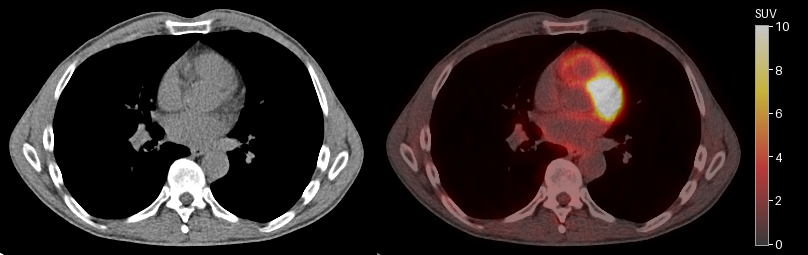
18F-FDG PET/CT, axial slice; CT on the left, PET fused with CT on the right.
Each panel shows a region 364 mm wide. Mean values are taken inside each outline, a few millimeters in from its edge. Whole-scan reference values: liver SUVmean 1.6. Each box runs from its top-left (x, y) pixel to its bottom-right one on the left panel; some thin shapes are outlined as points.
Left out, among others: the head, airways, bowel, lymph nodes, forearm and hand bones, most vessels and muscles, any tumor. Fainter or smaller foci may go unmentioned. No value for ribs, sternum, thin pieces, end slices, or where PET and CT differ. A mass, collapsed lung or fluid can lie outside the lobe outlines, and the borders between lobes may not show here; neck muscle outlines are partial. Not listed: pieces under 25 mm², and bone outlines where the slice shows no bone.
Thoracic level.
Left lower lobe, (211, 116) to (322, 221), SUVmean 0.3, well below the liver. The right lower lobe is at (54, 108) to (177, 218) and (151, 130) to (159, 136), SUVmean 0.3, well below the liver. The right middle lobe is at (57, 37) to (193, 132), SUVmean 0.3, well below the liver. Left upper lobe (201, 31) to (320, 130): SUVmean 0.3, well below the liver. Right upper lobe at (164, 34) to (199, 41). The myocardium is at (217, 83) to (236, 102), peak above SUV 10, the top of the scale. The left atrium is at (168, 113) to (223, 145), SUVmean 1.8, similar to the liver. Right atrium, (157, 68) to (182, 109), SUVmean 1.3, below the liver. Right ventricle (191, 51) to (234, 87): SUVmean 4.0, well above the liver. Aorta (201, 151) to (228, 179) and (184, 88) to (211, 112): SUVmean 1.3, below the liver. Left deep back muscles (191, 213) to (234, 236): SUVmean 0.9. The right deep back muscles are at (140, 213) to (179, 235), SUVmean 0.8. The left scapula is at (329, 152) to (347, 178). The right scapula is at (24, 145) to (40, 169). Sternum at (170, 20) to (210, 34). The vertebrae (parts of three levels) are at (168, 159) to (205, 206) and (172, 207) to (193, 221) and (181, 225) to (187, 232). Right ribs: (55, 65) to (73, 98) and (44, 128) to (53, 150) and (49, 165) to (62, 187) and outline (164, 187) (168, 189) (169, 195) (154, 213) (131, 221) (129, 219) (151, 205) and (66, 197) to (97, 227). Left ribs at (309, 66) to (327, 115) and (317, 146) to (328, 170) and (301, 182) to (317, 204) and outline (207, 188) (215, 201) (236, 217) (236, 222) (215, 213) (203, 195) and (260, 213) to (293, 232).